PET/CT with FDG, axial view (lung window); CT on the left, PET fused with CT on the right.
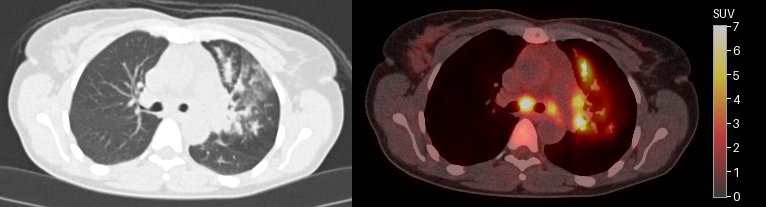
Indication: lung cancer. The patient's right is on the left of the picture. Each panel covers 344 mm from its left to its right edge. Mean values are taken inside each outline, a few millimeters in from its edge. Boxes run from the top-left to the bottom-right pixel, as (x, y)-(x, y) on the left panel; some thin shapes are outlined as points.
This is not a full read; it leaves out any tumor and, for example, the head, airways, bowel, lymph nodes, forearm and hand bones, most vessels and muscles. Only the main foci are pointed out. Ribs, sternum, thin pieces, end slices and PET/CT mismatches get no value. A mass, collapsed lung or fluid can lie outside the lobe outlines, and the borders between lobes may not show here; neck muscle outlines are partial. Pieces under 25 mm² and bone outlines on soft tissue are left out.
The slice passes through the chest.
| Structure | Location | Uptake |
|---|---|---|
| left lower lobe | (189, 137)-(259, 175) | SUVmean 0.6 |
| right lower lobe | (71, 114)-(161, 164) | SUVmean 0.5 |
| left upper lobe | (202, 40)-(279, 159) | SUVmean 0.8 |
| right upper lobe | (69, 31)-(168, 127) | SUVmean 0.4 |
| aorta | (163, 54)-(192, 82) and (183, 116)-(210, 144) | SUVmean 1.2 |
| pulmonary artery | (197, 76)-(221, 124) | SUVmean 1.4 |
| left deep back muscles | (171, 166)-(204, 187) | SUVmean 0.6 |
| right deep back muscles | (125, 163)-(161, 185) | SUVmean 0.8 |
| left scapula | (279, 128)-(310, 168) | - |
| right scapula | (37, 113)-(68, 160) | - |
| sternum | (166, 27)-(192, 43) | - |
| vertebrae (parts of two levels) | (154, 119)-(180, 152) and (149, 156)-(183, 170) and (163, 174)-(168, 180) | SUVmean 2.6 |
| right ribs | (72, 65)-(84, 88) and (63, 112)-(68, 131) and (71, 145)-(82, 159) and (92, 165)-(107, 173) | - |
| left ribs | (273, 79)-(284, 102) and (276, 128)-(282, 147) and (253, 162)-(265, 176) and (219, 176)-(238, 185) | - |
Focal uptake in the chest, near the midline, at (159, 93)-(181, 115): peak above SUV 7, the top of the scale. Increased uptake in the left lung field, in or next to the left upper lobe covers (217, 54)-(253, 135) (peak above SUV 7, the top of the scale). A focus of increased uptake lies in the chest, left of the midline, next to the pulmonary artery and the aorta, at (189, 99)-(199, 113); peak SUV 5.5 in this picture. There is a focus of increased uptake in the left lung field, in or next to the left upper lobe (peak SUV 3.1 in this picture), at (248, 124)-(257, 134).